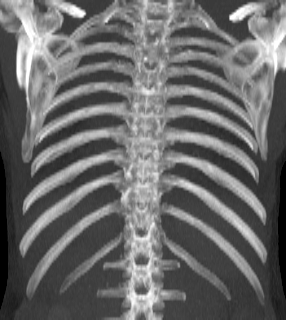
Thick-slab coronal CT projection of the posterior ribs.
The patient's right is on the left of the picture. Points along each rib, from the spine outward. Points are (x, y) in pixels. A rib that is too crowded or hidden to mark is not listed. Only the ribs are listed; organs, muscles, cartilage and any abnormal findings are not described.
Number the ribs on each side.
Right 1st rib: (130, 8) (109, 8)
Right 2nd rib: (127, 18) (84, 25)
Right 3rd rib: (124, 32) (104, 28) (82, 36)
Right 4th rib: (122, 50) (102, 46)
Right 5th rib: (120, 68) (100, 66) (79, 71)
Right 6th rib: (119, 88) (98, 86) (77, 92)
Right 7th rib: (118, 109) (97, 110) (75, 115)
Right 8th rib: (116, 133) (96, 133) (74, 141)
Right 9th rib: (115, 155) (94, 160) (73, 171)
Right 10th rib: (114, 178) (93, 185) (71, 199)
Right 11th rib: (113, 206) (92, 216) (71, 233)
Right 12th rib: (113, 244) (92, 260) (72, 276)
Left 1st rib: (188, 12) (207, 17)
Left 2nd rib: (185, 23) (203, 27) (224, 35)
Left 3rd rib: (181, 41) (202, 41) (222, 47)
Left 4th rib: (180, 56) (201, 56) (220, 64)
Left 5th rib: (179, 71) (199, 72) (219, 81)
Left 6th rib: (177, 90) (198, 91) (218, 99)
Left 7th rib: (176, 110) (197, 111) (217, 119)
Left 8th rib: (175, 134) (195, 138) (216, 144)
Left 9th rib: (173, 158) (194, 161) (214, 173)
Left 10th rib: (172, 180) (193, 187) (213, 202)
Left 11th rib: (171, 209) (192, 219) (213, 234)
Left 12th rib: (171, 245) (192, 262) (213, 278)